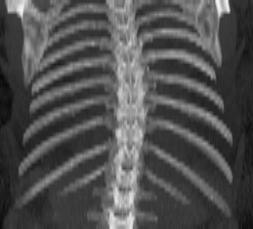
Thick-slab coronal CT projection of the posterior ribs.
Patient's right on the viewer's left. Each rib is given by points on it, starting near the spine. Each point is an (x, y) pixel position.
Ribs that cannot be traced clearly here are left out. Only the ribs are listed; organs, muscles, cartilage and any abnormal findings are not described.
Right 3rd rib: (68, 1)
Right 4th rib: (90, 7) (70, 13)
Left 4th rib: (147, 1) (168, 1)
Right 5th rib: (93, 24) (73, 28) (53, 38)
Left 5th rib: (150, 16) (170, 13)
Right 6th rib: (95, 41) (75, 46) (56, 56)
Left 6th rib: (153, 33) (173, 32) (195, 39)
Right 7th rib: (98, 62) (78, 66) (58, 73)
Left 7th rib: (156, 55) (177, 55) (198, 62)
Right 8th rib: (100, 80) (79, 85) (59, 93)
Left 8th rib: (158, 76) (179, 79) (201, 89)
Right 9th rib: (101, 99) (80, 105) (59, 114)
Left 9th rib: (159, 99) (180, 105) (201, 114)
Right 10th rib: (100, 120) (79, 128) (57, 139)
Left 10th rib: (158, 123) (179, 129) (199, 142)
Right 11th rib: (97, 150) (75, 160) (53, 176)
Left 11th rib: (156, 150) (175, 163) (194, 178)
Right 12th rib: (95, 174) (73, 187)
Left 12th rib: (153, 178) (172, 190) (190, 204)